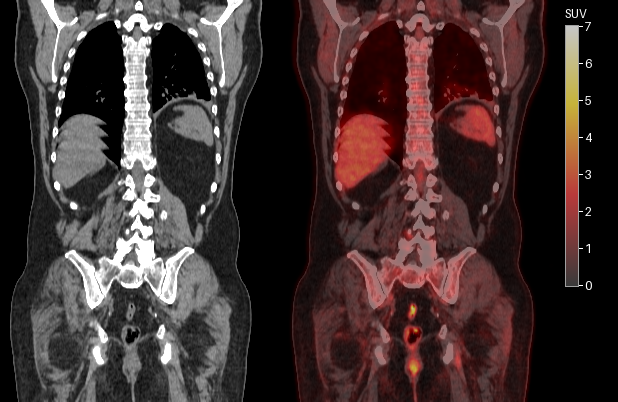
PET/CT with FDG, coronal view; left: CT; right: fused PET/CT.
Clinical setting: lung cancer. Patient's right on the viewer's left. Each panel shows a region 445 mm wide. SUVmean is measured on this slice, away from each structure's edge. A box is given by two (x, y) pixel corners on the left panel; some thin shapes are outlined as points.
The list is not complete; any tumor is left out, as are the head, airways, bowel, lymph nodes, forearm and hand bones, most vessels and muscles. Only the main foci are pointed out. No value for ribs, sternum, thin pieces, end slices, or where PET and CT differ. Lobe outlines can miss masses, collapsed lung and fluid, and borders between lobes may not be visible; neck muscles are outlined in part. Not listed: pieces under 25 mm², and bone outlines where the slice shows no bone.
The plane lies in the back part of the trunk.
Structures:
Liver: (53, 114)-(105, 189); SUVmean 2.7
Left lower lobe: (151, 30)-(209, 111); SUVmean 0.9
Right lower lobe: (59, 51)-(123, 166); SUVmean 0.8
Left upper lobe: outline (163, 25) (176, 26) (179, 30) (186, 33) (190, 41) (189, 39) (179, 38) (170, 29) (161, 29)
Right upper lobe: (74, 21)-(121, 64); SUVmean 0.8
Spleen: (168, 105)-(213, 146); SUVmean 2.4
Left deep back muscles: (149, 219)-(167, 243) and (143, 0)-(161, 18); SUVmean 1.2
Right deep back muscles: (95, 202)-(128, 250) and (115, 0)-(133, 18); SUVmean 0.7
Left gluteus maximus: (212, 311)-(228, 361) and (197, 370)-(210, 397); SUVmean 1.0
Right gluteus maximus: (33, 304)-(56, 364) and (52, 374)-(67, 401); SUVmean 0.8
Left gluteus medius: (179, 255)-(219, 322); SUVmean 0.8
Right gluteus medius: (43, 256)-(79, 304); SUVmean 0.6
Left ilium: outline (184, 248) (191, 248) (193, 252) (179, 265) (175, 276) (175, 296) (172, 303) (166, 303) (160, 297) (166, 275) (165, 263); SUVmean 1.5
Left ischium: (161, 342)-(171, 364); SUVmean 0.8
Left hip bone: (157, 325)-(164, 338)
Right ilium: outline (71, 249) (93, 269) (93, 278) (102, 297) (93, 308) (87, 303) (84, 281) (79, 270) (65, 257) (65, 253); SUVmean 1.4
Right hip bone: (90, 321)-(106, 343)
Right ischium: (93, 346)-(103, 364)
Sacrum: (94, 256)-(165, 296); SUVmean 1.5
Left scapula: outline (227, 0) (241, 1) (220, 26) (223, 83) (219, 85) (222, 67) (218, 30) (214, 25) (203, 24) (201, 19) (211, 23) (216, 21) (225, 10); SUVmean 0.6
Right scapula: outline (41, 0) (53, 0) (54, 11) (63, 23) (70, 23) (73, 19) (76, 19) (72, 25) (63, 25) (58, 33) (53, 61) (54, 82) (52, 80) (52, 60) (57, 28); SUVmean 0.7
Vertebrae (parts of 17 levels): (135, 2)-(142, 10) and (127, 14)-(146, 24) and (123, 23)-(133, 31) and (141, 25)-(151, 31) and (125, 39)-(145, 52) and (125, 53)-(145, 66) and (124, 67)-(145, 78) and (124, 79)-(146, 92) and (125, 93)-(148, 108) and (125, 107)-(150, 120) and (124, 123)-(150, 136) and (123, 139)-(150, 153) and (124, 154)-(151, 169) and (144, 174)-(153, 185) and (118, 176)-(133, 189) and (122, 190)-(129, 199) and (129, 190)-(159, 217) and (130, 191)-(133, 199) and (149, 209)-(152, 217) and (160, 211)-(165, 218) and (130, 216)-(147, 236) and (148, 226)-(151, 234) and (120, 232)-(150, 252) and (116, 240)-(129, 255) and (135, 242)-(154, 257); SUVmean 1.7
Right ribs: (96, 14)-(105, 18) and (115, 19)-(120, 27) and (77, 32)-(84, 39) and (122, 35)-(126, 43) and (68, 49)-(73, 57) and (63, 63)-(68, 71) and (60, 77)-(65, 85) and (58, 91)-(63, 99) and (55, 107)-(59, 117) and (52, 128)-(56, 138) and (51, 153)-(54, 162) and (120, 160)-(123, 164) and (54, 183)-(58, 190) and (69, 202)-(75, 208)
Left ribs: (153, 23)-(161, 29) and (188, 28)-(197, 36) and (146, 37)-(150, 45) and (198, 44)-(204, 52) and (204, 58)-(209, 66) and (207, 74)-(212, 82) and (210, 88)-(215, 96) and (212, 105)-(216, 115) and (215, 126)-(218, 136) and (216, 154)-(219, 162) and (153, 160)-(154, 164) and (211, 183)-(215, 190) and (201, 205)-(204, 213)
There is also increased uptake at (129, 365)-(134, 371) and (129, 305)-(132, 313) (brightest of these: peak SUV 6.0 in this picture), outside the named organs.